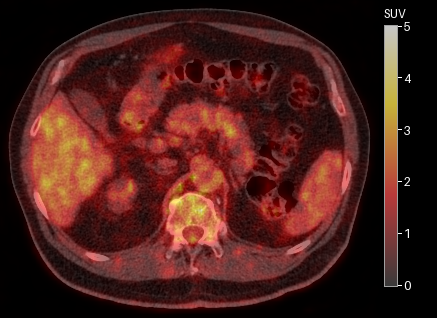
18F-FDG PET/CT, transverse slice; PET fused with CT.
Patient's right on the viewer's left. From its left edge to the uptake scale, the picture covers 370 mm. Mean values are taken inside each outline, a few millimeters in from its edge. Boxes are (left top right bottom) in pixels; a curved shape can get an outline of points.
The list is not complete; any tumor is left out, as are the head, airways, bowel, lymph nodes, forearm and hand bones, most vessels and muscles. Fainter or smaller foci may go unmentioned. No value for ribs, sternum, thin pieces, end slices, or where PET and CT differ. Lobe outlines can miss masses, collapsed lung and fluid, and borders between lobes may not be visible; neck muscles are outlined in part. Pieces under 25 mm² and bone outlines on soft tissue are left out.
Abdomen.
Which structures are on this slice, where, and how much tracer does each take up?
Left adrenal gland at (231 173 237 191). The right adrenal gland is at (148 164 170 174). Gallbladder (71 89 105 131): SUVmean 1.0, below the liver. Right kidney: (104 178 137 212). Liver (32 92 111 225): SUVmean 2.4. The pancreas is at (165 99 254 169), SUVmean 2.0, below the liver. Spleen (286 150 341 234): SUVmean 2.0, below the liver. The stomach is at (121 65 164 117) and (158 49 173 63), SUVmean 1.6, below the liver. The aorta is at (194 162 222 191), SUVmean 2.1, similar to the liver. Inferior vena cava at (158 158 176 169). Portal and splenic vein: (148 139 167 152) and (232 161 245 172). The left deep back muscles are at (200 247 281 278), SUVmean 0.9. Right deep back muscles (112 247 185 277): SUVmean 0.9. Vertebra (166 193 222 257): SUVmean 2.7. Right ribs at (31 115 40 134) and (34 190 47 217) and (86 252 107 260). The left ribs are at (329 86 344 114) and (343 159 350 191) and (220 225 225 234) and (288 239 310 252).